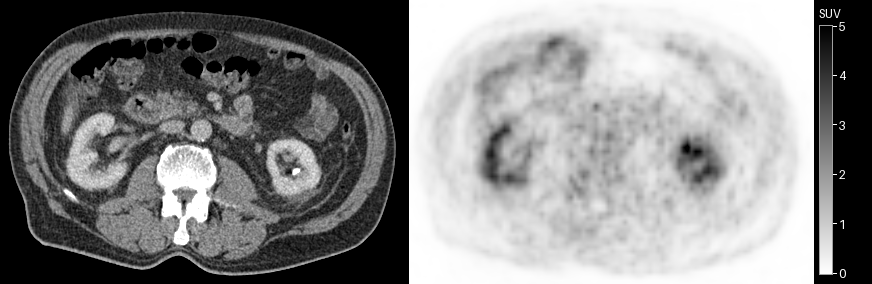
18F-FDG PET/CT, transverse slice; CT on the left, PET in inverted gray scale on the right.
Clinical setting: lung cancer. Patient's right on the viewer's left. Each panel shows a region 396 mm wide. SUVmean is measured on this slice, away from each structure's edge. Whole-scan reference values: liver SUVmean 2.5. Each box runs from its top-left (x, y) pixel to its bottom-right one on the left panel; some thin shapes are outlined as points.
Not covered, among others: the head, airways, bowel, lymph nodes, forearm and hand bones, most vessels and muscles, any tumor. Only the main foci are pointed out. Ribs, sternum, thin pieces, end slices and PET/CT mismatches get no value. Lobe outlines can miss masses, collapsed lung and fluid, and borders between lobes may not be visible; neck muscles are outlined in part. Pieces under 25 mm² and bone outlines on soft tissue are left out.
The slice passes through the abdomen.
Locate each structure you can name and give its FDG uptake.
| Structure | Location | Uptake |
|---|---|---|
| left kidney | (267, 138) to (320, 194) | SUVmean 2.6, similar to the liver |
| right kidney | (67, 112) to (126, 188) | SUVmean 2.9, above the liver |
| liver | (62, 108) to (72, 130) | - |
| pancreas | (157, 92) to (196, 116) | SUVmean 1.4, below the liver |
| aorta | (190, 118) to (212, 140) | SUVmean 1.8, below the liver |
| inferior vena cava | (160, 120) to (184, 133) | SUVmean 1.8, below the liver |
| left deep back muscles | (191, 211) to (261, 256) | SUVmean 0.8 |
| right deep back muscles | (100, 208) to (173, 250) | SUVmean 0.9 |
| left psoas | (219, 158) to (253, 202) | SUVmean 0.9 |
| right psoas | (128, 157) to (155, 197) | SUVmean 1.0 |
| vertebrae (parts of two levels) | (157, 144) to (215, 220) and (170, 201) to (179, 214) and (187, 203) to (198, 219) and (174, 218) to (187, 244) | SUVmean 1.6 |
| right rib | (65, 189) to (75, 199) | - |
On PET there is increased uptake at (273, 143) to (281, 153), (283, 149) to (292, 156) and (295, 167) to (300, 172), in or next to the left kidney (brightest of these: peak above SUV 5, the top of the scale). On PET there is increased uptake at (79, 149) to (84, 158) and (83, 134) to (90, 139), in or next to the right kidney (highest among them: peak SUV 4.5 in this picture).